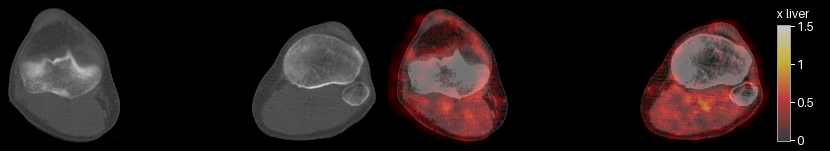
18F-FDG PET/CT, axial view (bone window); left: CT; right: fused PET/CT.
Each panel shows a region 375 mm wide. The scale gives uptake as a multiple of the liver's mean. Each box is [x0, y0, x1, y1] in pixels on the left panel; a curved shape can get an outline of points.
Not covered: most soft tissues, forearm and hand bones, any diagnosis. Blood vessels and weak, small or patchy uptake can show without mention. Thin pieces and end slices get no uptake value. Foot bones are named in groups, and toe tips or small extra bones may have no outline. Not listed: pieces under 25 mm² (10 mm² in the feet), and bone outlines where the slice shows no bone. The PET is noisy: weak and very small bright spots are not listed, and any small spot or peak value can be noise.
Level of the knees.
[{"structure": "left fibula", "location": "[342, 82, 368, 105]", "uptake": "mean uptake 0.1 times the liver's"}, {"structure": "left tibia", "location": "[283, 34, 362, 89]", "uptake": "mean uptake 0.1 times the liver's"}, {"structure": "right tibia", "location": "[20, 50, 100, 97]", "uptake": "mean uptake 0.1 times the liver's"}]